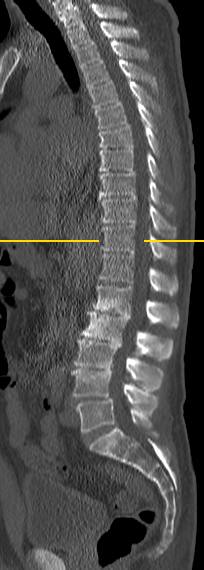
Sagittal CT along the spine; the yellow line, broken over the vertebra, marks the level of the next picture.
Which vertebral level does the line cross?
The line runs through the body of T11.
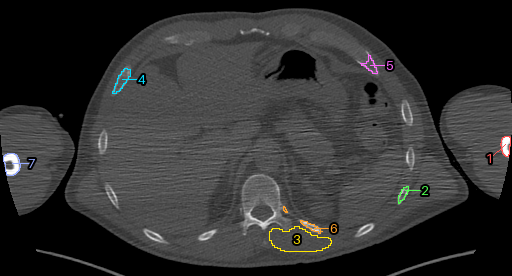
Transverse CT slice, bone window.
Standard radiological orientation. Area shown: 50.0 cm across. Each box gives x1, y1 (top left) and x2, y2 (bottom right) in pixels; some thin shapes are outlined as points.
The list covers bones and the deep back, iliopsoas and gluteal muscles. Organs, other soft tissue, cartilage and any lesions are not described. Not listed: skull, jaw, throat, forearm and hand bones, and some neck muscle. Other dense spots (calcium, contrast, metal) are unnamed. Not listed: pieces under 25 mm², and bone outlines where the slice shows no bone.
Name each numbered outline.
1: left humerus
2: left 9th rib
3: left deep back muscles
4: right 7th rib
5: left 6th rib
6: left 11th rib
7: right humerus
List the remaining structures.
T11 vertebra: x1=241 y1=174 x2=290 y2=233
Left 7th rib: x1=401 y1=100 x2=411 y2=125
Left 8th rib: x1=406 y1=147 x2=414 y2=168
Left 10th rib: x1=355 y1=223 x2=374 y2=236
Right 8th rib: x1=98 y1=129 x2=106 y2=153
Right 9th rib: x1=104 y1=183 x2=117 y2=207
Right 10th rib: x1=143 y1=228 x2=165 y2=242
Right 11th rib: x1=197 y1=231 x2=214 y2=240
Right deep back muscles: x1=204 y1=228 x2=260 y2=254